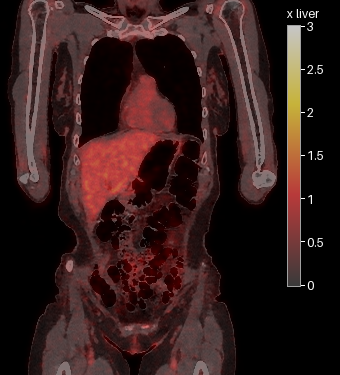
PET/CT with FDG, coronal view; PET fused with CT.
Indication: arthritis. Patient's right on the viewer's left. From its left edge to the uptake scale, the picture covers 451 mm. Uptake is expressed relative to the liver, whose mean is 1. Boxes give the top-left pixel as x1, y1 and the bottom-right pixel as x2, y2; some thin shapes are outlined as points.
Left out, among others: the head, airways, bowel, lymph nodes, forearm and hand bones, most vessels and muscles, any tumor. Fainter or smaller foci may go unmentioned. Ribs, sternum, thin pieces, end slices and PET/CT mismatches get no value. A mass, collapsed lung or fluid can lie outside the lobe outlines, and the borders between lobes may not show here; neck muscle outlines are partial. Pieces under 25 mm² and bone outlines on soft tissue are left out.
The plane lies in the front part of the trunk.
[{"structure": "liver", "location": "x1=80 y1=129 x2=163 y2=216", "uptake": "here 1.0 times the whole liver's mean"}, {"structure": "left lower lobe", "location": "x1=182 y1=119 x2=202 y2=139"}, {"structure": "right middle lobe", "location": "x1=79 y1=89 x2=124 y2=141", "uptake": "mean uptake 0.1 times the liver's"}, {"structure": "left upper lobe", "location": "x1=136 y1=34 x2=201 y2=130", "uptake": "mean uptake 0.1 times the liver's"}, {"structure": "right upper lobe", "location": "x1=82 y1=37 x2=131 y2=90", "uptake": "mean uptake 0.1 times the liver's"}, {"structure": "stomach", "location": "x1=120 y1=135 x2=180 y2=209", "uptake": "mean uptake 0.2 times the liver's"}, {"structure": "myocardium", "location": "x1=151 y1=96 x2=176 y2=130"}, {"structure": "left ventricle", "location": "x1=157 y1=102 x2=172 y2=128", "uptake": "mean uptake 0.6 times the liver's"}, {"structure": "right ventricle", "location": "x1=125 y1=81 x2=161 y2=131", "uptake": "mean uptake 0.7 times the liver's"}, {"structure": "pulmonary artery", "location": "x1=140 y1=74 x2=154 y2=83"}, {"structure": "right ilium", "location": "x1=65 y1=259 x2=72 y2=270"}, {"structure": "right pubic bone near the pubic tubercle", "location": "x1=126 y1=326 x2=131 y2=329"}, {"structure": "left clavicle", "location": "outline 183,6 187,6 187,9 182,13 168,18 152,29 148,29 148,20 146,19 148,16 167,15", "uptake": "mean uptake 0.4 times the liver's"}, {"structure": "right clavicle", "location": "outline 85,4 96,7 106,14 122,15 122,25 117,28 100,16 91,13 85,8", "uptake": "mean uptake 0.4 times the liver's"}, {"structure": "left femur", "location": "x1=193 y1=360 x2=208 y2=374", "uptake": "mean uptake 0.2 times the liver's"}, {"structure": "right femur", "location": "x1=56 y1=360 x2=70 y2=374", "uptake": "mean uptake 0.1 times the liver's"}, {"structure": "left humerus", "location": "outline 224,0 240,0 244,7 241,29 264,139 264,159 260,165 263,179 260,181 253,180 253,172 257,168 255,140 253,139 250,117 248,116 239,74 239,65 237,64 234,46 227,26 220,18 220,7", "uptake": "mean uptake 0.2 times the liver's"}, {"structure": "right humerus", "location": "x1=26 y1=0 x2=51 y2=183", "uptake": "mean uptake 0.2 times the liver's"}, {"structure": "left scapula", "location": "x1=206 y1=4 x2=212 y2=11"}, {"structure": "right scapula", "location": "x1=54 y1=0 x2=62 y2=6"}, {"structure": "sternum", "location": "x1=119 y1=24 x2=150 y2=38"}, {"structure": "right ribs", "location": "x1=106 y1=29 x2=118 y2=36 and x1=92 y1=39 x2=96 y2=44 and x1=83 y1=56 x2=87 y2=64 and x1=78 y1=75 x2=81 y2=84 and x1=76 y1=94 x2=79 y2=103 and x1=76 y1=112 x2=80 y2=123 and x1=73 y1=134 x2=77 y2=144 and x1=73 y1=154 x2=78 y2=164"}, {"structure": "left ribs", "location": "x1=151 y1=26 x2=166 y2=36 and x1=178 y1=35 x2=183 y2=39 and x1=191 y1=51 x2=196 y2=58 and x1=197 y1=67 x2=200 y2=75 and x1=201 y1=87 x2=204 y2=95 and x1=202 y1=107 x2=206 y2=115 and x1=203 y1=129 x2=206 y2=138 and x1=201 y1=151 x2=206 y2=163"}]